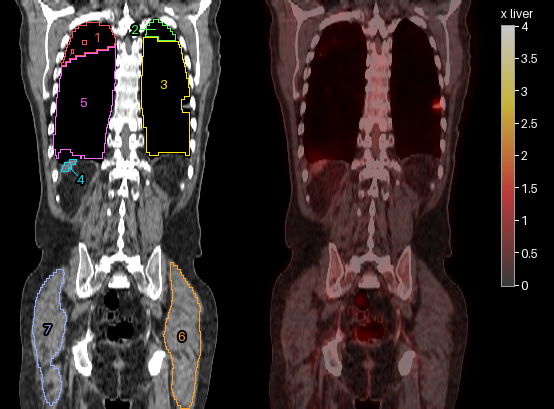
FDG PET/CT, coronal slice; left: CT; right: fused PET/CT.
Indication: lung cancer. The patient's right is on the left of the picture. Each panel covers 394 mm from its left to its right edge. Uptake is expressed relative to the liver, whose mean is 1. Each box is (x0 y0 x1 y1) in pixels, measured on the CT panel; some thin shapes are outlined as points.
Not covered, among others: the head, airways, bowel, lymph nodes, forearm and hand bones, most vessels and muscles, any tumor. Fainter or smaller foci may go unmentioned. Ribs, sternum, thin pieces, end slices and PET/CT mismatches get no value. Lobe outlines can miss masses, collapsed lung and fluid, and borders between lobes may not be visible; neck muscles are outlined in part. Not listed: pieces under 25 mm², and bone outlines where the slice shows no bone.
The plane lies in the back part of the trunk.
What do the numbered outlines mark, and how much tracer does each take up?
1: upper lobe of the right lung, about 0.3 x liver
2: upper lobe of the left lung
3: lower lobe of the left lung, about 0.2 x liver
4: liver
5: lower lobe of the right lung, about 0.2 x liver
6: left gluteus maximus, about 0.3 x liver
7: right gluteus maximus, about 0.3 x liver
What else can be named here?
Left paraspinal muscles: (125 184 163 255) and (129 0 143 21); about 0.3 x liver
Right paraspinal muscles: (82 187 117 258) and (103 0 121 21); about 0.3 x liver
Left gluteus medius: (163 256 167 261)
Right gluteus medius: (67 247 78 292)
Left iliac bone: (146 247 161 299); about 0.5 x liver
Left ischium: (149 350 164 374); about 0.2 x liver
Right iliac bone: (76 244 93 296); about 0.6 x liver
Right ischium: (72 331 91 377); about 0.3 x liver
Sacrum: (127 265 148 292) and (89 265 109 292) and (108 275 130 286); about 0.5 x liver
Left scapula: outline 201,0 210,0 210,2 195,22 199,66 199,77 197,83 195,83 197,58 195,28 191,21 178,21 177,18 171,18 164,6 170,6 174,16 196,16
Right scapula: outline 41,3 44,3 44,5 45,6 49,6 49,8 50,9 52,9 52,11 53,12 59,12 60,11 60,9 71,9 71,11 69,12 69,15 60,15 59,16 59,18 56,18 55,19 55,21 53,21 52,22 52,24 50,25 49,30 47,34 47,58 48,59 48,68 47,69 46,74 44,75 44,90 46,91 47,96 43,96 43,87 42,86 42,84 43,83 43,78 45,74 45,69 46,68 46,56 45,55 45,37 46,36 46,31 47,30 48,25 46,21 45,16 44,15 44,12 42,11 42,6 41,5; about 0.4 x liver
Vertebrae (parts of 16 levels): (124 3 127 15) and (107 12 113 21) and (119 16 133 27) and (118 25 139 36) and (121 41 138 58) and (119 59 139 74) and (116 75 137 90) and (115 91 137 105) and (113 106 137 121) and (113 122 124 133) and (127 122 136 130) and (113 134 121 146) and (129 134 136 149) and (110 150 140 180) and (109 169 115 180) and (133 169 138 183) and (118 178 127 196) and (108 190 112 199) and (135 194 137 199) and (119 200 124 214) and (107 209 110 214) and (118 219 123 233) and (117 234 123 249) and (104 250 135 264); about 0.6 x liver
Right ribs: outline 91,12 105,12 105,18 101,18 100,21 83,21 82,24 75,24 70,30 70,25 75,19 80,19 81,16 90,16 and (111 25 117 33) and (61 34 69 46) and (117 41 120 49) and (56 53 62 61) and (53 69 60 77) and (53 84 57 96) and (51 103 54 115) and (110 119 112 127) and (48 125 52 133) and (108 137 111 146) and (48 147 52 158) and (102 162 108 168) and (53 172 56 180)
Left ribs: (160 19 175 27) and (139 22 148 30) and (138 37 141 49) and (180 37 185 49) and (185 56 189 68) and (189 75 192 86) and (190 97 194 108) and (191 119 195 130) and (138 119 141 127) and (138 134 142 146) and (190 140 194 152) and (143 162 149 171) and (188 165 192 177) and (181 184 183 189)
There is a focus of increased uptake in the chest, left of the midline, next to the lower lobe of the left lung and a left rib (up to 1.7 x liver), at (184 103 189 108).